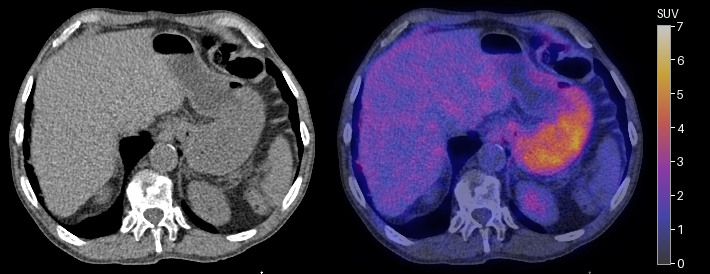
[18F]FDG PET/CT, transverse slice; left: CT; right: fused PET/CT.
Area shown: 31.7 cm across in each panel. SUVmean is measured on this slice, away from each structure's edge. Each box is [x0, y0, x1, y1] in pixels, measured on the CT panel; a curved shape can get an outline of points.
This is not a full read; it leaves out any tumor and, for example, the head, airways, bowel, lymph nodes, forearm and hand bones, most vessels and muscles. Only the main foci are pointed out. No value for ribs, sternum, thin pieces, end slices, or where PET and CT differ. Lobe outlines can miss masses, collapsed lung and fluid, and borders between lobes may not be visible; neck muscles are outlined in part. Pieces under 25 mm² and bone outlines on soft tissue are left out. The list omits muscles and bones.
Lower chest and upper abdomen.
| Structure | Location | Uptake |
|---|---|---|
| left kidney | [187, 180, 229, 224] | mean SUV 1.9 |
| right kidney | [97, 188, 109, 202] | - |
| liver | [30, 28, 185, 216] | mean SUV 1.9 |
| lower lobe of the left lung | outline 267,60 276,66 293,94 302,153 291,118 291,103 284,98 277,77 267,70 and [183, 205, 213, 232] | - |
| lower lobe of the right lung | [67, 193, 122, 236] and [121, 137, 151, 170] and [23, 96, 31, 156] and [26, 165, 37, 192] | mean SUV 0.5 |
| spleen | [263, 136, 293, 202] | mean SUV 1.3 |
| stomach with its contents | [152, 29, 265, 175] | mean SUV 2.8; in or next to it: SUV up to 5.6 here |
| aorta | [149, 142, 177, 170] | mean SUV 1.2 |
| IVC | [123, 123, 134, 130] | - |